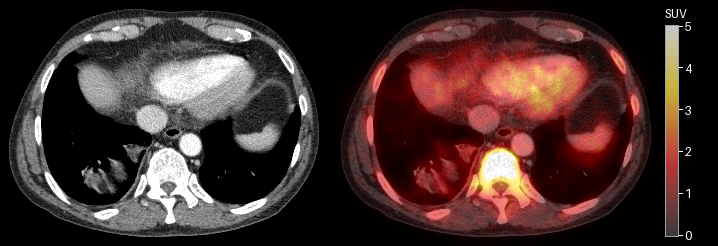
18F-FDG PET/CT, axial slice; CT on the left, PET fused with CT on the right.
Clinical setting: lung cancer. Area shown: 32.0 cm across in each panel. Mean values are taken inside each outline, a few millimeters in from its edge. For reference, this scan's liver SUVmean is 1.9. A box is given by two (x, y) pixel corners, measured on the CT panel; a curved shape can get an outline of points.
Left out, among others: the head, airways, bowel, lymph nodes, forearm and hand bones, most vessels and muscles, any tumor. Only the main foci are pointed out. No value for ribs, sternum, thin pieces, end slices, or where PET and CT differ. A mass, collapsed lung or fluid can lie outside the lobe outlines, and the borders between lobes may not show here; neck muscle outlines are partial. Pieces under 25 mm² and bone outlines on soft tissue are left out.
Lower chest and upper abdomen.
Liver: (78, 65)-(122, 111). Left lower lobe (200, 109)-(300, 202): SUVmean about 0.5, well below the liver. The right lower lobe is at (41, 66)-(151, 204), SUVmean about 0.5, well below the liver. Right middle lobe at (61, 52)-(78, 67). Spleen at (235, 123)-(277, 150). Myocardium: (196, 65)-(254, 116). The right ventricle is at (155, 54)-(242, 99), SUVmean about 2.4, above the liver. Aorta (180, 132)-(202, 156): SUVmean about 1.5, below the liver. Inferior vena cava, (136, 106)-(166, 131), SUVmean about 1.4, below the liver. Left deep back muscles, (175, 203)-(225, 225), SUVmean about 0.9. Right deep back muscles (115, 203)-(165, 225): SUVmean about 0.7. Vertebrae (parts of two levels) (147, 148)-(197, 207) and (161, 198)-(174, 222): over SUV 5, where the scale ends. Right ribs: (41, 65)-(54, 90) and (35, 115)-(40, 142) and (46, 172)-(68, 202) and (134, 176)-(147, 196) and (93, 209)-(117, 217). The left ribs are at (278, 51)-(292, 71) and (300, 95)-(306, 113) and (292, 143)-(299, 165) and (188, 175)-(213, 202) and (232, 198)-(265, 213).